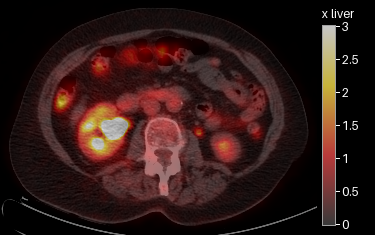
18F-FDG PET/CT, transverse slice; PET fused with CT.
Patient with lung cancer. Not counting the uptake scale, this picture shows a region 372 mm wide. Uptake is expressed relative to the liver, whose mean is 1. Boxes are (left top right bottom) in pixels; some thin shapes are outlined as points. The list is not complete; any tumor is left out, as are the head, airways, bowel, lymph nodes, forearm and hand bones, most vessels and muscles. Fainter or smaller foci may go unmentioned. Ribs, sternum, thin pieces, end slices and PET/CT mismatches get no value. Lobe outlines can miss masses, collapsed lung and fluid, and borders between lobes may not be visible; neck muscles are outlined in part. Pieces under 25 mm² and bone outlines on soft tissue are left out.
The slice passes through the abdomen.
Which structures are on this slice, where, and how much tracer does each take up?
[{"structure": "left kidney", "location": "(210 133 241 161)"}, {"structure": "right kidney", "location": "(78 102 123 159)", "uptake": "about 1.8 x liver"}, {"structure": "liver", "location": "(70 104 84 124)"}, {"structure": "pancreas", "location": "(140 87 151 92)"}, {"structure": "aorta", "location": "(165 101 182 111)"}, {"structure": "IVC", "location": "(142 99 159 114)", "uptake": "about 0.8 x liver"}, {"structure": "left paraspinal muscles", "location": "(170 172 221 204)", "uptake": "about 0.2 x liver"}, {"structure": "right paraspinal muscles", "location": "(105 170 156 198)", "uptake": "about 0.3 x liver"}, {"structure": "left psoas muscle", "location": "(186 135 201 163)", "uptake": "about 0.2 x liver"}, {"structure": "right psoas muscle", "location": "(128 126 142 158)", "uptake": "about 0.3 x liver"}, {"structure": "vertebrae (parts of two levels)", "location": "(138 118 183 173) and (150 162 175 194)", "uptake": "about 0.7 x liver"}]
Increased uptake in or close to the right kidney lies at (83 119 95 130), (90 137 106 151) and (99 117 128 140); brightest of these: peak above the display maximum of 3 x liver.